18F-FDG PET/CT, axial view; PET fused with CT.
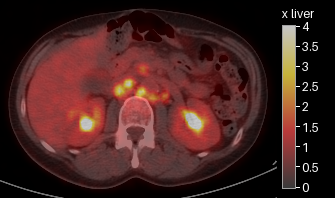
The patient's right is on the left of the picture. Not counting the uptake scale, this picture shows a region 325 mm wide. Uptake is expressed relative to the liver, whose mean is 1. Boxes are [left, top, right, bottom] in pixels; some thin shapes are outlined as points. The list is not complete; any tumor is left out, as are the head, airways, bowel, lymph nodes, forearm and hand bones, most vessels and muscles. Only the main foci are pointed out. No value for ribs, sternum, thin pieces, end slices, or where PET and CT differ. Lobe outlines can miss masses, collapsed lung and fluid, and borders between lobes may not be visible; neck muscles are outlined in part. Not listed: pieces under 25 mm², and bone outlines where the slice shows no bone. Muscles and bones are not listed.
The slice passes through the abdomen.
Gallbladder, [84, 68, 108, 89], mean uptake 0.8 times the liver's. Left kidney [169, 99, 219, 148]: mean uptake 1.5 times the liver's. Right kidney [64, 99, 104, 144]: mean uptake 2.0 times the liver's. Liver, [27, 29, 112, 148], here 1.0 times the whole liver's mean. Pancreas, outline 142,53 159,58 173,69 180,69 187,83 175,83 162,66 151,68 146,63 140,63 134,67 137,55, mean uptake 0.6 times the liver's. Stomach: [172, 45, 215, 71]. Aorta: [140, 77, 158, 90]. Inferior vena cava at [115, 76, 126, 82].
On PET there is increased uptake at [182, 110, 205, 133], in or next to the left kidney (peak above 4 times the liver's mean, the top of the scale). Increased uptake in or close to the right kidney lies at [79, 113, 98, 131]; peak above 4 times the liver's mean, the top of the scale.
There is also increased uptake at [115, 79, 133, 96] and [136, 87, 157, 99] (brightest of these: peak above 4 times the liver's mean, the top of the scale).